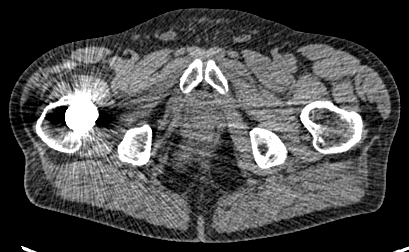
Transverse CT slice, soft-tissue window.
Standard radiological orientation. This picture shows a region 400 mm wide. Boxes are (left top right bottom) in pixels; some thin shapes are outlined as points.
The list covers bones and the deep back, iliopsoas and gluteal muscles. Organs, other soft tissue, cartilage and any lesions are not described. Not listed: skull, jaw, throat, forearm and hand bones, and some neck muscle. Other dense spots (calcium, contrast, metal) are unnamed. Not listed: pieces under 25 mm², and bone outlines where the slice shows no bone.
Pelvis.
Structures:
- Left ischium: (250 127 284 167)
- Left pubis: (205 59 228 95)
- Right pelvic bone: (118 125 151 164)
- Right body of the pubic bone: (179 59 201 94)
- Left femur: (300 100 362 153)
- Right femur: (36 96 97 152)
- Left gluteus maximus: (218 162 363 229)
- Right gluteus maximus: (45 162 186 227)
- Left iliopsoas muscle: (298 76 323 98)